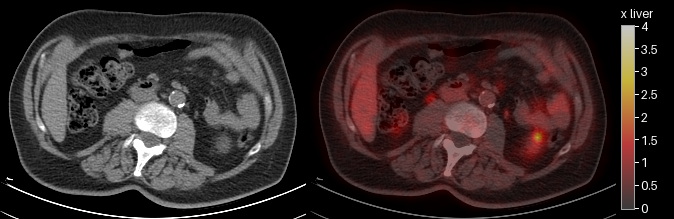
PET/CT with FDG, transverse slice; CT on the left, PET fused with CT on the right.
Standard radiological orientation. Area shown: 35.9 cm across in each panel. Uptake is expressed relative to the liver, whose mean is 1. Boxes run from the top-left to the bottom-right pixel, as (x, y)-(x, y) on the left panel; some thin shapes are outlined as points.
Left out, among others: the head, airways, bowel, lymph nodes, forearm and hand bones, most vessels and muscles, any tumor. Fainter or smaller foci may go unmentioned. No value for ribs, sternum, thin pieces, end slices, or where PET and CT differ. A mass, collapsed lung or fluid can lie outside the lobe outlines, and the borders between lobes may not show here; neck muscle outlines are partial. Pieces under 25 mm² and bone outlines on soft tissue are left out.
The slice passes through the abdomen.
Outlined structures:
Left kidney: (221, 138)-(227, 146)
Liver: (42, 64)-(67, 141); mean uptake on this slice 1.0 times the whole liver's mean
Aorta: (169, 91)-(186, 105); mean uptake 0.6 times the liver's
Inferior vena cava: (135, 92)-(155, 100)
Left deep back muscles: (146, 158)-(200, 189); mean uptake 0.4 times the liver's
Right deep back muscles: (84, 143)-(134, 179); mean uptake 0.3 times the liver's
Left psoas: (174, 116)-(193, 151); mean uptake 0.3 times the liver's
Right psoas: (104, 101)-(134, 132); mean uptake 0.4 times the liver's
Vertebrae (parts of two levels): (134, 104)-(175, 137) and (124, 135)-(134, 146) and outline (136, 139) (146, 148) (162, 147) (160, 152) (153, 154) (144, 163) (138, 175) (134, 174) (138, 162) (138, 153) (133, 145)
Right rib: (40, 125)-(44, 130)
Left rib: (249, 146)-(259, 154)
Increased uptake in or close to the left kidney lies at (224, 133)-(230, 140); peak uptake 2.8 times the liver's mean.